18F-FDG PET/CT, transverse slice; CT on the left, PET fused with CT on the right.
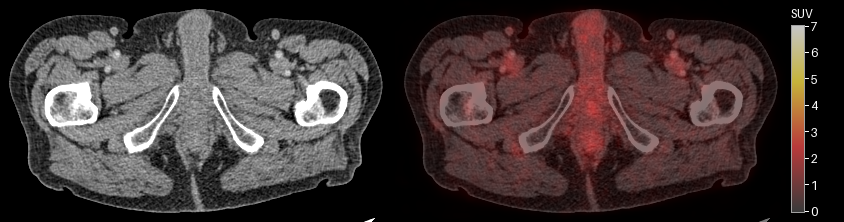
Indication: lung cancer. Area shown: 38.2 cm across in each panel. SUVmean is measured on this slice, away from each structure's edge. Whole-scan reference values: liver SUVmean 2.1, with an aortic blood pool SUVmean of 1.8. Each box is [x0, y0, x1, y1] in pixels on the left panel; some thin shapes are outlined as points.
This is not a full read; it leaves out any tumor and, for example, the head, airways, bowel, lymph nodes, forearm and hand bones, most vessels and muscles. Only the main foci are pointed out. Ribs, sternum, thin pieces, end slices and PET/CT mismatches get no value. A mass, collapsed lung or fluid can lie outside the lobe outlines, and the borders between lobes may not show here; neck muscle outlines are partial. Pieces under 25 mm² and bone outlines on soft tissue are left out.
The slice passes through the pelvis.
| Structure | Location | Uptake |
|---|---|---|
| left gluteus maximus | [223, 138, 343, 191] | SUVmean 0.6 |
| right gluteus maximus | [50, 140, 169, 194] | SUVmean 0.6 |
| right iliopsoas | [89, 76, 92, 85] | - |
| left inferior pubic (ischiopubic) ramus and ischium | outline 212,87 217,87 226,108 237,122 262,138 262,145 256,151 246,151 235,142 214,103 | SUVmean 0.5 |
| right inferior pubic (ischiopubic) ramus and ischium | outline 175,86 179,90 176,103 163,119 154,139 146,148 130,152 124,143 126,133 148,124 161,111 167,95 | SUVmean 0.5 |
| left femur | [296, 81, 347, 126] | SUVmean 0.5 |
| right femur | [44, 82, 96, 127] | SUVmean 0.6 |